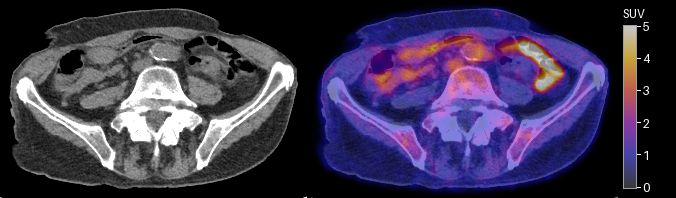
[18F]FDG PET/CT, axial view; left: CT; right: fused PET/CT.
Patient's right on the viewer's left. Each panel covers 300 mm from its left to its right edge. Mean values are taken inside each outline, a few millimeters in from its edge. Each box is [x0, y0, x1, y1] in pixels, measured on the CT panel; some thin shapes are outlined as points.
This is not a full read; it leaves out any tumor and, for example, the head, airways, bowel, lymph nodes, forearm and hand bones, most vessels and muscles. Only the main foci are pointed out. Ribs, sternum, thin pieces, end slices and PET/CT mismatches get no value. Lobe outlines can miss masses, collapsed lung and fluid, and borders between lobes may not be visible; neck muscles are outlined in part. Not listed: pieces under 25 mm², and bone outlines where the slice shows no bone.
Pelvic level.
| Structure | Location | Uptake |
|---|---|---|
| left common iliac artery | [167, 51, 179, 60] | - |
| left paraspinal muscles | [161, 145, 192, 177] | mean SUV 1.1 |
| right paraspinal muscles | [118, 140, 150, 178] | mean SUV 1.0 |
| left gluteus medius | outline 278,93 282,94 278,106 260,127 227,149 217,151 233,130 | mean SUV 1.2 |
| right gluteus medius | outline 30,108 78,136 89,150 47,130 31,114 | mean SUV 1.3 |
| left psoas muscle | [187, 77, 219, 103] | mean SUV 1.0 |
| left iliacus muscle | [222, 111, 235, 116] | - |
| right psoas muscle | [81, 85, 124, 108] | mean SUV 1.0 |
| left iliac bone | outline 276,62 291,67 290,85 278,90 261,108 226,134 213,149 207,163 198,168 196,151 211,121 229,119 254,103 265,88 | mean SUV 1.5 |
| right iliac bone | outline 23,77 30,79 39,98 53,111 80,125 101,129 114,153 112,168 104,166 82,138 20,98 17,85 | mean SUV 1.6 |
| sacrum | [155, 107, 201, 138] and [111, 107, 147, 133] | mean SUV 1.4 |
| vertebra | [122, 66, 192, 107] and [132, 131, 149, 140] and [163, 135, 175, 144] | mean SUV 2.3 |
Further areas of uptake in the abdomen or pelvis: [209, 43, 241, 69] and [225, 78, 240, 88]; highest among them: peak above the display maximum of SUV 5.